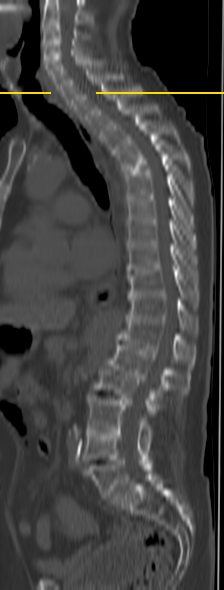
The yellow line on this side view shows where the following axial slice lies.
Level: C7.
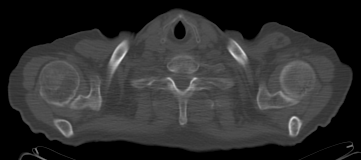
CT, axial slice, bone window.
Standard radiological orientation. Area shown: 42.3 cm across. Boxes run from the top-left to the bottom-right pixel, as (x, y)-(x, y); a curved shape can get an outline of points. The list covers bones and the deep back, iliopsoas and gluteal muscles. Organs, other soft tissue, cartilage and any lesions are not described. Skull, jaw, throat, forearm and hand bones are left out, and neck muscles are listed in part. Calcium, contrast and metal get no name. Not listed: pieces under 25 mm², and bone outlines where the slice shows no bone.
Structures:
C7 vertebra: (167, 55)-(198, 73)
Part of T1: outline (166, 77) (181, 91) (189, 86) (193, 77) (208, 78) (211, 84) (211, 88) (194, 90) (187, 98) (186, 121) (183, 124) (179, 122) (178, 97) (168, 89) (155, 90) (150, 87) (155, 80)
Left 1st rib: (203, 76)-(230, 87)
Right 1st rib: (131, 76)-(161, 87)
Left clavicle: (229, 40)-(247, 67)
Right clavicle: (109, 40)-(127, 77)
Left humerus: (279, 60)-(314, 102)
Right humerus: (40, 61)-(79, 107)
Left scapula: (257, 86)-(296, 108) and (288, 116)-(302, 136)
Right scapula: (68, 81)-(102, 109) and (54, 119)-(72, 136)
Left deep back muscles: (188, 94)-(210, 122)
Right deep back muscles: (155, 92)-(176, 120)